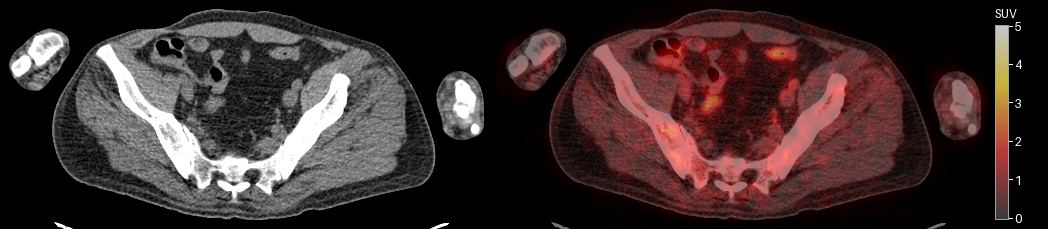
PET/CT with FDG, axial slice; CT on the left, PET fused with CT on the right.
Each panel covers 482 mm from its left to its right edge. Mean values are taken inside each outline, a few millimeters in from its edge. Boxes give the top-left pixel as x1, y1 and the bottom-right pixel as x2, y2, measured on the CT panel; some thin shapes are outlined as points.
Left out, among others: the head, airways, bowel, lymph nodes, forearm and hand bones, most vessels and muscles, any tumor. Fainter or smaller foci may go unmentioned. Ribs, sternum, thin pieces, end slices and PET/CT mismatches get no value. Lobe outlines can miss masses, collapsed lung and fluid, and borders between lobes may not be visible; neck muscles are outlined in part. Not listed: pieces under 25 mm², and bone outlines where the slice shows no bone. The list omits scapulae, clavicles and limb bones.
Pelvic level.
On this slice:
Left iliac artery: x1=291 y1=79 x2=301 y2=88
Right iliac artery: x1=177 y1=74 x2=187 y2=82
Left iliac vein: x1=284 y1=88 x2=298 y2=105
Right iliac vein: x1=180 y1=85 x2=193 y2=99
Left deep back muscles: x1=245 y1=190 x2=263 y2=204
Right deep back muscles: x1=204 y1=185 x2=227 y2=201; SUVmean about 1.0
Left gluteus maximus: outline 388,143 393,148 393,162 384,172 313,190 290,204 282,205 276,201 282,188 310,171 343,162 362,151; SUVmean about 0.6
Right gluteus maximus: outline 105,139 113,140 136,156 181,177 192,190 193,198 190,201 176,198 147,179 114,165 100,144; SUVmean about 0.7
Left gluteus medius: x1=314 y1=79 x2=401 y2=159; SUVmean about 0.7
Right gluteus medius: outline 87,83 123,120 153,140 161,148 162,155 158,158 145,155 115,136 100,135 91,130 80,119 77,110 77,93 80,86; SUVmean about 0.7
Left gluteus minimus: outline 370,76 378,77 380,84 364,112 340,132 325,135 328,126 350,107 354,83; SUVmean about 0.9
Right gluteus minimus: outline 97,65 106,69 121,98 149,125 149,132 123,116 103,95 96,81; SUVmean about 0.6
Left iliopsoas: outline 348,51 361,61 360,65 352,72 336,73 323,96 315,104 305,107 300,101 300,85 320,65; SUVmean about 0.7
Right iliopsoas: x1=123 y1=56 x2=178 y2=110; SUVmean about 0.8
Left hip bone: outline 337,75 348,78 342,114 320,131 310,149 300,156 287,178 283,178 284,142 304,113 328,94 332,79; SUVmean about 1.3
Right hip bone: outline 102,45 110,45 141,94 181,125 187,139 187,175 183,176 174,166 154,127 129,109 120,97 116,76 97,55; SUVmean about 1.4
Sacrum: outline 185,130 196,139 199,152 214,162 226,158 267,161 282,147 279,180 272,181 270,193 266,192 257,186 261,171 249,167 242,174 248,186 238,190 234,198 230,190 218,186 217,182 222,181 225,174 212,170 208,184 198,187 197,179 189,172 191,161; SUVmean about 1.5